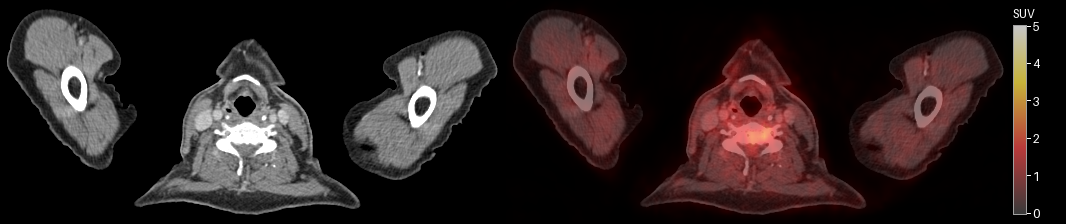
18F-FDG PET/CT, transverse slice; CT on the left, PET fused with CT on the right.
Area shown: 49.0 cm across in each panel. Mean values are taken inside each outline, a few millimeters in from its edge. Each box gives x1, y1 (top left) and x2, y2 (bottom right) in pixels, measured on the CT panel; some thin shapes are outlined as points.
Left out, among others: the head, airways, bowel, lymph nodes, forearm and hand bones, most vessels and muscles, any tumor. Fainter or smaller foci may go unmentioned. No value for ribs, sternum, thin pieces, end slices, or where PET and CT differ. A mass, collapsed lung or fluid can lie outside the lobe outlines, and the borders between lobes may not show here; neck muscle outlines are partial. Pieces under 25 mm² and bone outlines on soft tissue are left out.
Middle of the neck.
Left deep back muscles (part): x1=254 y1=168 x2=267 y2=180. Right deep back muscles (part): x1=219 y1=169 x2=229 y2=177. The left humerus is at x1=408 y1=86 x2=435 y2=127, SUVmean 0.5. Right humerus x1=61 y1=65 x2=86 y2=111: SUVmean 0.5. Cervical vertebra x1=214 y1=123 x2=275 y2=154 and x1=238 y1=161 x2=241 y2=174: SUVmean 2.0.